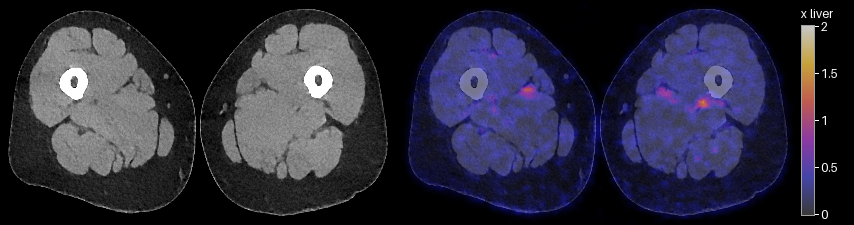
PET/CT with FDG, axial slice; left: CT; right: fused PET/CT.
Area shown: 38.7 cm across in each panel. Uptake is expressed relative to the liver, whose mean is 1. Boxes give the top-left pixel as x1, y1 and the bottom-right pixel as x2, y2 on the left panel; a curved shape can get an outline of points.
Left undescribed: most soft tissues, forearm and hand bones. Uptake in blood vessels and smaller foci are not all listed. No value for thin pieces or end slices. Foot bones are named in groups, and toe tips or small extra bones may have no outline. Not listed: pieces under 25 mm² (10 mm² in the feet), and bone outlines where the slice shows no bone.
Thighs.
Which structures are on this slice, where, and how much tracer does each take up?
Left femur, x1=304 y1=65 x2=332 y2=98, mean uptake 0.2 times the liver's. The right femur is at x1=60 y1=67 x2=88 y2=98, mean uptake 0.2 times the liver's.
There is a focus of increased uptake in the left thigh (peak uptake 1.4 times the liver's mean), at x1=297 y1=98 x2=308 y2=107. Blood vessels and other physiologic uptake can look like this, as can disease.